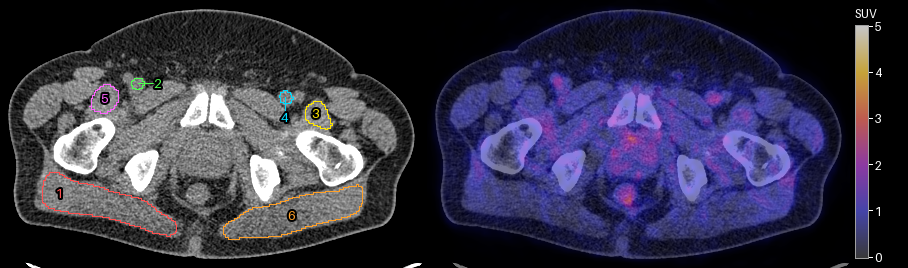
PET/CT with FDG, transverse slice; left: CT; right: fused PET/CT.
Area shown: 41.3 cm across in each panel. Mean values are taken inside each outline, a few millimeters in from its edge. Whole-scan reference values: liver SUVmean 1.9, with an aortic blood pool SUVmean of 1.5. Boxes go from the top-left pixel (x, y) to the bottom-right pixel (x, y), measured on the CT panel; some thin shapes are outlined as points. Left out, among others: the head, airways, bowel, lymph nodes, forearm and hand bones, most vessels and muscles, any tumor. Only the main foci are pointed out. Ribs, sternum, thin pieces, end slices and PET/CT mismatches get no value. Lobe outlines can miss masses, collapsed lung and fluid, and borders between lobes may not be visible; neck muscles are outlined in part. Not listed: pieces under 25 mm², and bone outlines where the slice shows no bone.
Pelvis.
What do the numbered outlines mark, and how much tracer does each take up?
1: right gluteus maximus, SUVmean 0.6
2: right femoral vein
3: left iliopsoas, SUVmean 1.3
4: left femoral vein
5: right iliopsoas, SUVmean 0.9
6: left gluteus maximus, SUVmean 0.8
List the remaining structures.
Left femoral artery: (294, 90) to (304, 102)
Right femoral artery: (123, 74) to (131, 82)
Left ischium: (251, 155) to (279, 200); SUVmean 0.8
Left pubic body: (209, 92) to (233, 129); SUVmean 1.1
Right ischium: (126, 150) to (158, 191); SUVmean 1.0
Right pubic body: (180, 92) to (207, 126); SUVmean 1.2
Left femur: (294, 130) to (362, 186); SUVmean 0.9
Right femur: (54, 117) to (115, 173); SUVmean 0.7